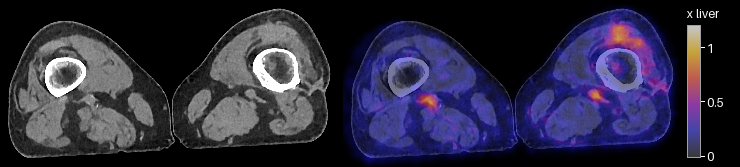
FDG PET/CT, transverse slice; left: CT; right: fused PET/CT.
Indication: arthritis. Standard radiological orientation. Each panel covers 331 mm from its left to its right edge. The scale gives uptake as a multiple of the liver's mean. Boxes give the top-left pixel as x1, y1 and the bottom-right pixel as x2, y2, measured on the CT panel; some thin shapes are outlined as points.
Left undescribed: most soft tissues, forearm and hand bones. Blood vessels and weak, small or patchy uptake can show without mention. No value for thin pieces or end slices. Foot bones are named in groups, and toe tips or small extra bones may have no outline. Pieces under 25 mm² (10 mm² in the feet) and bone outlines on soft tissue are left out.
Thighs.
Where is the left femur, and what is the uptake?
At x1=253 y1=48 x2=300 y2=91; mean uptake 0.2 times the liver's.
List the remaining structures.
Right femur: x1=43 y1=57 x2=86 y2=96; mean uptake 0.1 times the liver's